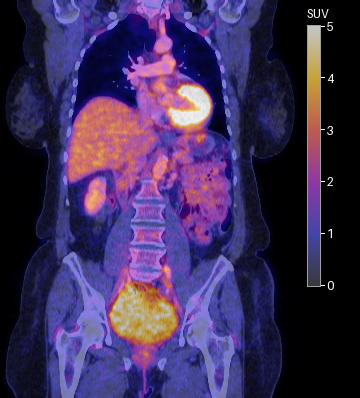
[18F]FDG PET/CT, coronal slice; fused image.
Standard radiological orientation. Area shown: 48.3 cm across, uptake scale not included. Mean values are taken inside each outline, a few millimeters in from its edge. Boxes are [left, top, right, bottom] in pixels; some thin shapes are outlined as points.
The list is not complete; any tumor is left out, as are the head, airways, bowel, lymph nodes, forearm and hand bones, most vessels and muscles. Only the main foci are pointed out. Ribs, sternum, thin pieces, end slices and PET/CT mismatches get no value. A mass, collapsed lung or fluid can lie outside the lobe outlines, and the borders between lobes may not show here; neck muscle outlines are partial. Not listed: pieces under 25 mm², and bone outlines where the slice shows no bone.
The plane lies in the middle of the trunk.
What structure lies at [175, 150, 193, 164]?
Pancreas, SUVmean 2.2.
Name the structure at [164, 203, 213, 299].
Left iliopsoas, SUVmean 1.0.
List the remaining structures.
Right iliopsoas: outline 126,201 129,201 132,212 129,222 130,237 127,254 122,266 113,274 110,288 105,297 87,281 81,259 92,261 103,270 105,269 105,252 108,237; SUVmean 1.1
Right humerus: [53, 0, 78, 22]; SUVmean 0.8
Left adrenal gland: [171, 158, 175, 170]
Right iliac artery: [119, 283, 122, 290]
Left upper lobe: outline 169,19 184,24 190,32 203,38 207,46 215,54 215,63 219,71 224,121 212,121 216,106 214,99 201,83 181,72 180,69 183,64 178,63 173,55 173,39 169,37 164,23; SUVmean 0.6
Left ribs: [165, 9, 168, 16] and [185, 23, 195, 31] and [204, 38, 210, 42] and [216, 51, 219, 59] and [219, 66, 223, 72] and [221, 81, 225, 87] and [223, 96, 227, 102] and [225, 109, 229, 115] and [227, 126, 229, 134] and [232, 150, 235, 159] and [234, 176, 235, 183]
Right clavicle: [109, 11, 115, 18]
Left ventricle: [167, 88, 206, 125]; above SUV 5, the top of the scale
Left gluteus medius: [220, 272, 240, 329]; SUVmean 0.9
Right femur: [56, 319, 103, 397]; SUVmean 0.9
Left iliac artery: [164, 265, 170, 277]
Pulmonary artery: [133, 54, 173, 76]; SUVmean 2.5
Left gluteus minimus: [208, 285, 224, 331]; SUVmean 0.9
Urinary bladder: [110, 298, 178, 343]; peak above SUV 5, the top of the scale
Left ilium and acetabulum: outline 218,255 223,255 231,263 233,269 227,269 218,278 210,291 206,311 211,324 210,326 195,324 187,331 185,329 182,332 184,343 181,346 179,338 183,319 185,318 187,300 209,277; SUVmean 1.1
Inferior vena cava: [127, 146, 145, 181] and [138, 111, 151, 130]; SUVmean 2.4
Liver: [68, 98, 157, 181]; SUVmean 2.9
Left femur: [186, 321, 233, 397]; SUVmean 0.9
Left humerus: [218, 0, 244, 22]; SUVmean 0.8
Right gluteus medius: [46, 265, 72, 333]; SUVmean 0.8
Right kidney: [84, 176, 105, 215]; SUVmean 3.0
Aorta: [152, 156, 166, 177] and [155, 38, 171, 52] and [164, 94, 168, 97]; SUVmean 2.5
Stomach: [164, 135, 214, 155]; SUVmean 1.9
Portal and splenic vein: [172, 152, 177, 157] and [108, 148, 111, 151]
Right upper lobe: [78, 15, 147, 82]; SUVmean 0.6
Right atrium: [138, 92, 163, 121]; SUVmean 1.9
Left inferior pubic (ischiopubic) ramus: [157, 357, 166, 369]
Right lower lobe: outline 82,90 117,90 133,98 133,102 132,104 126,104 119,98 97,95 86,100 72,117 77,92; SUVmean 0.7
Vertebrae (parts of six levels): [136, 0, 140, 1] and [142, 0, 162, 7] and [166, 0, 172, 3] and [140, 4, 158, 18] and [136, 180, 162, 198] and [131, 203, 163, 222] and [131, 225, 163, 245] and [129, 248, 165, 267]; SUVmean 1.8
Right gluteus minimus: [63, 282, 83, 328]; SUVmean 0.9
Myocardium: outline 186,83 200,84 212,99 212,115 201,129 175,129 169,123 167,117 168,109 174,121 181,126 195,126 204,119 207,112 206,99 202,92 194,87 180,89; SUVmean 3.4
Left lower lobe: [209, 122, 228, 140]
Right ilium and acetabulum: outline 71,252 75,253 86,281 100,293 104,300 105,320 107,321 110,344 106,344 105,334 95,324 91,322 82,324 78,320 85,307 83,289 70,265 67,262 63,262 63,257; SUVmean 1.0
Left iliac vein: outline 162,276 167,276 170,280 174,297 181,308 180,313 178,313 174,300 169,294 169,289 161,281
Right middle lobe: [77, 77, 135, 97]; SUVmean 0.6
Left clavicle: [184, 11, 191, 18]
Right ribs: [108, 21, 117, 29] and [89, 36, 94, 42] and [80, 49, 84, 55] and [75, 62, 78, 68] and [73, 79, 77, 87] and [72, 96, 75, 102] and [68, 109, 72, 115] and [67, 128, 70, 136] and [63, 152, 66, 160] and [63, 176, 65, 183] and [66, 199, 67, 204]
Sacrum: [129, 268, 159, 281]; SUVmean 1.7
Right iliac vein: outline 123,267 127,267 126,275 123,281 119,283 117,292 112,299 111,293
Right inferior pubic (ischiopubic) ramus: [122, 357, 130, 369]
Increased uptake in or close to the urinary bladder lies at [111, 287, 171, 335] and [171, 319, 173, 326]; highest among them: peak above SUV 5, the top of the scale.